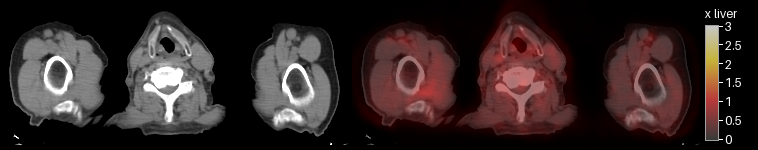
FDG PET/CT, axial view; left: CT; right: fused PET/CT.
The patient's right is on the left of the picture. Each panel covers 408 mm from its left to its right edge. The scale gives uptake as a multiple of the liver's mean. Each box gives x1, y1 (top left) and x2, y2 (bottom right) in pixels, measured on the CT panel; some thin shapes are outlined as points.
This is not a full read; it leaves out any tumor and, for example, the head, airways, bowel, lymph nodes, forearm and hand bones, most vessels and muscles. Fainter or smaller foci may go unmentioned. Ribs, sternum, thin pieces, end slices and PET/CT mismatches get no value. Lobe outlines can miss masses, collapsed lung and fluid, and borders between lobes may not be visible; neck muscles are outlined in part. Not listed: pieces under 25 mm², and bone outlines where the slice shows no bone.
The slice passes through the middle of the neck.
| Structure | Location | Uptake |
|---|---|---|
| left paraspinal muscles (part) | x1=177 y1=99 x2=194 y2=118 | about 0.5 x liver |
| right paraspinal muscles (part) | x1=143 y1=99 x2=159 y2=115 | - |
| left clavicle | x1=275 y1=115 x2=278 y2=121 | - |
| left humerus | x1=282 y1=64 x2=313 y2=106 | about 0.2 x liver |
| right humerus | x1=44 y1=56 x2=71 y2=95 | about 0.4 x liver |
| left scapula | x1=279 y1=108 x2=301 y2=121 | - |
| right scapula | x1=55 y1=101 x2=73 y2=111 | - |
| cervical vertebrae (parts of two levels) | x1=145 y1=68 x2=179 y2=84 and outline 180,71 179,82 191,81 191,90 175,98 171,105 171,119 167,121 166,102 157,93 145,89 144,85 147,83 154,87 153,79 164,85 156,88 160,93 170,95 177,90 179,84 169,83 | - |